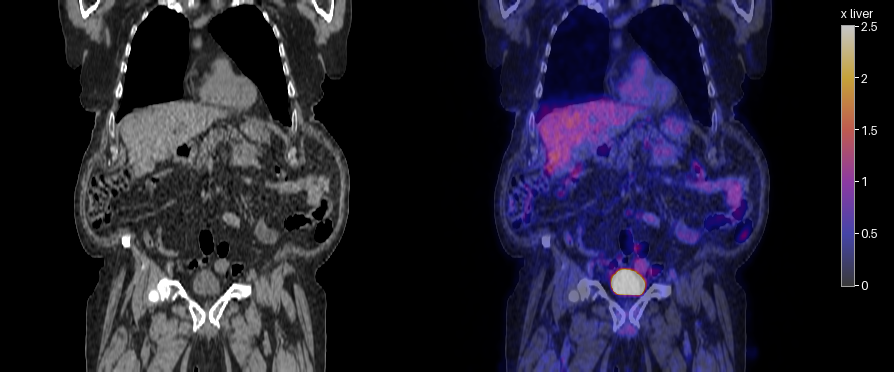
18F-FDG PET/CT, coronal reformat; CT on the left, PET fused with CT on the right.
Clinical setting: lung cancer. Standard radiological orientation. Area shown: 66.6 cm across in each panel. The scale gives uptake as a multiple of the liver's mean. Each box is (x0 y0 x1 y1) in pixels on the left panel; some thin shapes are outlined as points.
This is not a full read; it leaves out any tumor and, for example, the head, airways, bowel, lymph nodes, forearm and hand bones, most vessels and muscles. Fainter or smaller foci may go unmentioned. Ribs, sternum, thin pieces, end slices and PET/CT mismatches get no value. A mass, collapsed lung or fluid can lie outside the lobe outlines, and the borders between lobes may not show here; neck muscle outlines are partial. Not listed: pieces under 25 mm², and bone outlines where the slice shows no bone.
The plane lies in the front part of the trunk.
[{"structure": "urinary bladder", "location": "(193 272 219 293)", "uptake": "peak above 2.5 times the liver's mean, the top of the scale"}, {"structure": "liver", "location": "(120 100 229 177)", "uptake": "mean uptake on this slice 0.9 times the whole liver's mean"}, {"structure": "right middle lobe", "location": "(118 47 185 118)", "uptake": "mean uptake 0.2 times the liver's"}, {"structure": "left upper lobe", "location": "(209 6 290 124)", "uptake": "mean uptake 0.1 times the liver's"}, {"structure": "right upper lobe", "location": "(132 6 188 62)", "uptake": "mean uptake 0.2 times the liver's"}, {"structure": "pancreas", "location": "outline 229,125 239,131 242,140 232,140 231,137 228,140 220,140 219,143 214,144 204,162 201,165 196,165 196,153 199,152 202,141 207,137 209,131 212,128 228,128", "uptake": "mean uptake 0.5 times the liver's"}, {"structure": "stomach", "location": "(240 119 269 143)", "uptake": "mean uptake 0.6 times the liver's"}, {"structure": "myocardium", "location": "outline 235,75 245,75 246,78 251,78 256,84 258,96 254,105 249,105 248,108 239,108 227,96 226,84"}, {"structure": "right atrium", "location": "(184 69 194 87)"}, {"structure": "left ventricle", "location": "(233 81 254 105)", "uptake": "mean uptake 0.5 times the liver's"}, {"structure": "right ventricle", "location": "(199 59 236 108)", "uptake": "mean uptake 0.7 times the liver's"}, {"structure": "aorta", "location": "(193 38 201 46)"}, {"structure": "left external iliac or femoral artery", "location": "(250 269 255 277)"}, {"structure": "right iliac or femoral artery", "location": "(165 263 172 268)"}, {"structure": "left external iliac or femoral vein", "location": "(246 275 251 283)"}, {"structure": "right external iliac or femoral vein", "location": "(167 269 172 277)"}, {"structure": "left iliopsoas", "location": "(259 263 283 308)", "uptake": "mean uptake 0.2 times the liver's"}, {"structure": "right iliopsoas", "location": "(134 250 162 287) and (132 288 144 318)", "uptake": "mean uptake 0.3 times the liver's"}, {"structure": "left hip bone", "location": "outline 233,284 243,284 244,288 249,288 248,296 230,296 219,316 217,327 216,324 212,324 209,321 209,309 220,297 224,296 226,291 231,290", "uptake": "mean uptake 0.4 times the liver's"}, {"structure": "right acetabulum and pubic bone", "location": "outline 162,278 178,281 186,296 190,300 194,300 203,309 204,321 196,330 193,330 194,322 188,299 185,299 184,296 176,296 175,299 164,299 158,293 158,284", "uptake": "mean uptake 0.3 times the liver's"}, {"structure": "right ilium", "location": "(122 234 129 246)"}, {"structure": "right clavicle", "location": "(189 0 192 5)"}, {"structure": "right femur", "location": "(149 291 159 302)"}, {"structure": "left humerus", "location": "(311 0 333 21)", "uptake": "mean uptake 0.3 times the liver's"}, {"structure": "right humerus", "location": "(79 0 99 18)", "uptake": "mean uptake 0.3 times the liver's"}, {"structure": "right ribs", "location": "(159 0 167 5) and (143 13 147 21) and (132 25 136 33) and (126 44 130 55) and (121 63 125 71) and (116 84 121 99) and (109 113 113 133)"}, {"structure": "left ribs", "location": "(239 0 251 5) and (263 13 268 21) and (272 25 278 37) and (279 44 283 55) and (283 66 288 74) and (288 81 294 96) and (292 109 296 130)"}]